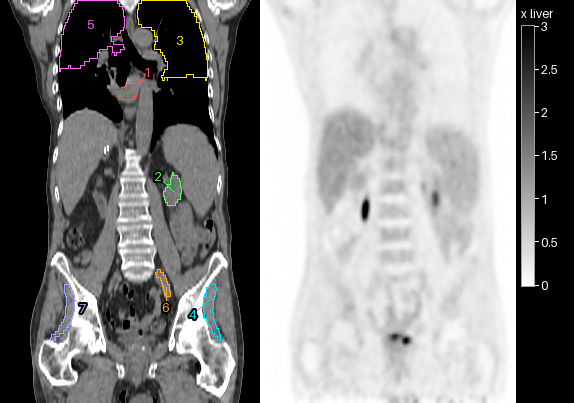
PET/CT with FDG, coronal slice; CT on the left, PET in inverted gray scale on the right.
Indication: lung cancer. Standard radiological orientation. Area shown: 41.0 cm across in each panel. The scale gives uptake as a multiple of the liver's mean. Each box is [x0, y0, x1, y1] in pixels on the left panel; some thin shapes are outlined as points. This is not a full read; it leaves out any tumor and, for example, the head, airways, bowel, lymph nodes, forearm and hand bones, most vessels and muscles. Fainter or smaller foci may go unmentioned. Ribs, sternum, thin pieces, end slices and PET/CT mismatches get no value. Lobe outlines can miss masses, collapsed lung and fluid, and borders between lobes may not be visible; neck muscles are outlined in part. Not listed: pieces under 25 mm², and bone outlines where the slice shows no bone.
The plane lies in the middle of the trunk.
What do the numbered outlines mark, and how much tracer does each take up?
1: left atrium
2: left kidney, about 1.1 x liver
3: upper lobe of the left lung, about 0.2 x liver
4: left gluteus minimus, about 0.3 x liver
5: upper lobe of the right lung, about 0.2 x liver
6: left iliac vein
7: right gluteus minimus, about 0.4 x liver
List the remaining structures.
Right adrenal: [102, 153, 107, 161]
Bladder: [122, 337, 155, 343]; peak above the display maximum of 3 x liver
Right kidney: [95, 175, 102, 186]
Liver: [57, 109, 116, 215]; here 1.1 times the whole liver's mean
Lower lobe of the left lung: [151, 75, 216, 149]; about 0.3 x liver
Lower lobe of the right lung: [59, 59, 122, 121] and [116, 50, 128, 83]; about 0.2 x liver
Spleen: [163, 125, 217, 215]; about 0.8 x liver
Aorta: [135, 81, 153, 152] and [134, 28, 151, 46]; about 0.7 x liver
Right iliac vein: [109, 269, 119, 290]
Pulmonary artery: [145, 50, 160, 61]
Left gluteus medius: [217, 269, 232, 336]; about 0.3 x liver
Right gluteus medius: [39, 269, 62, 340]; about 0.3 x liver
Left iliopsoas muscle: outline 150,181 158,194 161,215 177,253 180,274 184,275 189,269 195,269 196,266 202,266 203,262 206,262 207,274 205,277 195,283 191,290 188,293 184,293 183,296 178,296 176,293 173,281 162,265 158,252 157,241 154,236 154,219 150,211 151,194 148,193; about 0.2 x liver
Right iliopsoas muscle: outline 113,191 115,191 116,212 114,222 115,246 107,274 104,275 101,281 97,296 94,296 93,293 86,290 85,286 78,283 72,274 70,266 73,266 74,269 82,269 83,272 89,268 94,247 104,227 105,212; about 0.3 x liver
Left iliac bone and acetabulum: outline 214,253 221,253 225,259 226,268 221,268 218,274 212,278 202,297 202,318 206,319 207,327 189,327 185,333 175,337 175,343 179,344 181,352 178,352 175,346 174,349 169,349 178,303 184,294 191,290 191,287 195,287 202,278 206,277 211,256; about 0.4 x liver
Left ischiopubic ramus: [148, 362, 156, 377]
Right iliac bone and acetabulum: outline 56,253 63,253 68,271 72,277 82,287 85,287 85,290 89,291 96,300 96,311 101,333 104,337 104,352 101,349 98,352 94,352 97,337 93,333 89,333 84,327 74,327 72,324 75,297 67,278 61,274 55,265 51,265 53,256; about 0.5 x liver
Right ischiopubic ramus: [116, 366, 123, 377]
Sacrum: [125, 272, 150, 280]
Left femur: [178, 325, 234, 396]; about 0.2 x liver
Right femur: [39, 325, 95, 386]; about 0.3 x liver
Left humerus: [211, 0, 235, 8]; about 0.1 x liver
Right humerus: [20, 0, 49, 11]; about 0.2 x liver
Left scapula: [208, 0, 219, 15]
Right scapula: [42, 0, 53, 15]
Vertebrae (parts of 8 levels): [120, 0, 123, 2] and [123, 3, 135, 11] and [127, 150, 134, 155] and [123, 156, 142, 174] and [120, 178, 146, 196] and [117, 203, 150, 221] and [118, 225, 152, 246] and [120, 250, 155, 268]; about 0.7 x liver
Right ribs: [71, 0, 74, 2] and [58, 25, 61, 33] and [56, 47, 58, 55] and [53, 66, 57, 74] and [53, 84, 57, 93] and [57, 100, 60, 111] and [58, 122, 61, 136] and [53, 147, 57, 161] and [55, 187, 58, 202]
Left ribs: [195, 9, 200, 21] and [204, 34, 208, 43] and [208, 53, 211, 61] and [208, 69, 212, 77] and [208, 84, 212, 99] and [208, 106, 213, 121] and [214, 137, 220, 149] and [217, 175, 221, 193]
Increased uptake in or close to the bladder lies at [132, 334, 137, 340] and [143, 337, 148, 343]; brightest of these: peak above the display maximum of 3 x liver. On PET there is increased uptake at [174, 197, 176, 202], in or next to the left kidney (up to 2.2 x liver).
Further areas of uptake in the abdomen or pelvis: [102, 200, 108, 218]; peak above the display maximum of 3 x liver.